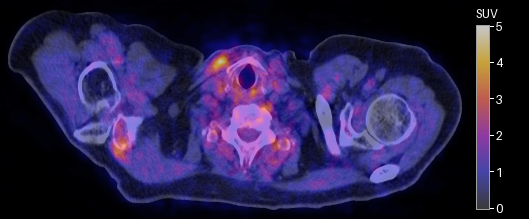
PET/CT with FDG, transverse slice; PET fused with CT.
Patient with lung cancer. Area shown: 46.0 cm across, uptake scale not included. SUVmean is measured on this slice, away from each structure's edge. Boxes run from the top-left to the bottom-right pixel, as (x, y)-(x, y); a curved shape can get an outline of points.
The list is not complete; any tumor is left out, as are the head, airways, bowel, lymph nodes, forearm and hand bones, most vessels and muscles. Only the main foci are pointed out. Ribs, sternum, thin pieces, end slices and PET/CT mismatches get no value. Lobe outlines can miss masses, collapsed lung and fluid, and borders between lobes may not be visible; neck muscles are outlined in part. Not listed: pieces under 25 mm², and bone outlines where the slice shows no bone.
Level of the lower cervical spine.
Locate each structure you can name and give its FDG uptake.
The left lobe of the thyroid is at (267, 80)-(272, 91). The left paraspinal muscles (part) are at (254, 147)-(280, 177), mean SUV 1.8. The right paraspinal muscles (part) are at (208, 142)-(236, 169), mean SUV 1.6. The left clavicle is at (316, 95)-(341, 154), mean SUV 0.6. Right clavicle, (112, 114)-(142, 148), mean SUV 2.2. Left humerus (366, 93)-(415, 145): mean SUV 0.5. Right humerus (77, 61)-(119, 116): mean SUV 0.7. Left scapula, (338, 106)-(384, 151) and (371, 164)-(398, 182), mean SUV 0.9. Right scapula, (75, 114)-(117, 143), mean SUV 0.8. Vertebrae (parts of three levels), (240, 105)-(259, 112) and outline (237, 107) (248, 118) (264, 108) (271, 116) (269, 130) (290, 130) (263, 144) (254, 153) (250, 164) (240, 163) (237, 148) (223, 138) (219, 127) (211, 126) (211, 122) (216, 121) (228, 127) and (208, 130)-(216, 141) and (278, 138)-(290, 149), mean SUV 1.8.
Focal uptake in the lower neck, right of the midline, in front of the spine, at (215, 59)-(224, 65): SUV up to 4.9 here.